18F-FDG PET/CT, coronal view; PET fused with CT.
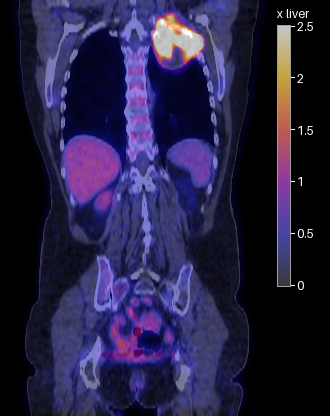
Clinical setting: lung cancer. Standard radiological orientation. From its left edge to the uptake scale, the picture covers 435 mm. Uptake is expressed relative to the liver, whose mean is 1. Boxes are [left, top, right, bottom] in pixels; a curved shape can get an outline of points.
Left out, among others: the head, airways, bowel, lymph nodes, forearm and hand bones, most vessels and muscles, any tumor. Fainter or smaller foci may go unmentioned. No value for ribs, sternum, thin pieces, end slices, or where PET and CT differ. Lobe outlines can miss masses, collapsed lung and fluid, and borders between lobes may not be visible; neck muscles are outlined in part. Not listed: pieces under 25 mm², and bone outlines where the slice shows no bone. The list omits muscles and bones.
The plane lies in the back part of the trunk.
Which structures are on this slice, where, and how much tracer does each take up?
Right kidney: [95, 191, 110, 209]. The liver is at [64, 134, 119, 202], here 1.0 times the whole liver's mean. Left lower lobe, [148, 56, 213, 162], mean uptake 0.2 times the liver's. Right lower lobe [65, 59, 124, 165]: mean uptake 0.2 times the liver's. The left upper lobe is at [150, 50, 156, 58] and [191, 59, 195, 62]. Right upper lobe [71, 31, 121, 74]: mean uptake 0.2 times the liver's. Spleen, [167, 141, 211, 187], mean uptake 0.7 times the liver's.
An area of increased uptake lies in the chest, left of the midline, covering [152, 13, 204, 62]; peak over 2.5 x liver, where the scale ends.